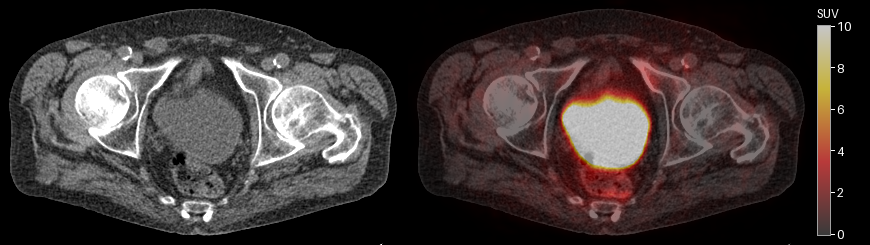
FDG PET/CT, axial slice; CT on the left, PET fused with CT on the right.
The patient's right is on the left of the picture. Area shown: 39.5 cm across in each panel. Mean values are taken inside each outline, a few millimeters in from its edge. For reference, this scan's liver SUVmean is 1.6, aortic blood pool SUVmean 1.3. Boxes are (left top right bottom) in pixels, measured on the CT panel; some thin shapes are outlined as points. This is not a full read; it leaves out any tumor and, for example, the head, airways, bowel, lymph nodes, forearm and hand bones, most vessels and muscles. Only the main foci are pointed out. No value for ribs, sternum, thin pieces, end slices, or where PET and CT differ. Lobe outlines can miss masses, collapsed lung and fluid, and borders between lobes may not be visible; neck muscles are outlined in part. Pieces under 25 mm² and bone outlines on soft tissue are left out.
Pelvic level.
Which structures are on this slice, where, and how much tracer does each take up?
Anatomy and uptake:
- Urinary bladder: (154 87 242 132); peak above SUV 10, the top of the scale
- Left femoral artery: (274 53 288 67)
- Right external iliac or femoral artery: (118 46 131 59)
- Left femoral vein: (262 57 274 70)
- Right external iliac or femoral vein: (131 51 142 64)
- Left gluteus maximus: (228 162 362 216); SUVmean 0.4
- Right gluteus maximus: outline 46,154 101,168 128,180 161,203 164,215 145,215 97,193 42,178 38,173 38,163; SUVmean 0.6
- Right gluteus medius: outline 38,66 44,66 45,68 45,75 44,78 42,79 41,85 39,86 39,89 37,90 36,96 39,99 39,101 42,103 42,105 44,106 44,109 50,114 51,118 53,119 54,124 57,126 57,129 61,131 62,136 65,139 65,144 62,147 49,147 43,141 42,136 38,132 37,120 35,119 35,114 34,113 34,103 35,99 37,97 35,96 34,91 31,89 31,85 29,84 29,77 31,76 32,71 35,68 37,68; SUVmean 0.6
- Right gluteus minimus: outline 55,74 59,76 57,109 71,128 88,137 87,142 68,138 55,124 48,95 49,83
- Left iliopsoas: (286 63 324 82); SUVmean 0.7
- Right iliopsoas: (78 50 121 70); SUVmean 0.8
- Left hip bone around the acetabulum: outline 222,57 238,60 248,70 274,77 281,83 282,93 268,103 265,116 272,126 273,120 280,130 299,139 304,147 284,158 251,166 259,144 257,106 240,87; SUVmean 0.9
- Right hip bone around the acetabulum: outline 177,57 181,61 174,65 161,85 148,94 139,120 138,158 108,149 91,135 95,123 113,119 125,104 125,91 112,76 131,68 159,66; SUVmean 0.6
- Sacrum: (182 200 214 221) and (162 196 174 204); SUVmean 1.1
- Left femur: (271 85 361 162); SUVmean 0.4
- Right femur: (74 73 129 129); SUVmean 0.5
On PET there is increased uptake at (153 92 242 165), in or next to the urinary bladder (peak above SUV 10, the top of the scale).
There is also increased uptake at (175 157 223 171) (peak above SUV 10, the top of the scale).